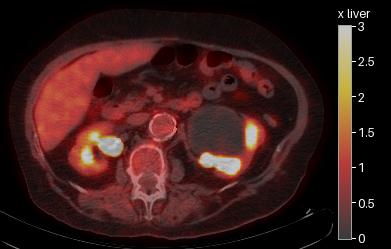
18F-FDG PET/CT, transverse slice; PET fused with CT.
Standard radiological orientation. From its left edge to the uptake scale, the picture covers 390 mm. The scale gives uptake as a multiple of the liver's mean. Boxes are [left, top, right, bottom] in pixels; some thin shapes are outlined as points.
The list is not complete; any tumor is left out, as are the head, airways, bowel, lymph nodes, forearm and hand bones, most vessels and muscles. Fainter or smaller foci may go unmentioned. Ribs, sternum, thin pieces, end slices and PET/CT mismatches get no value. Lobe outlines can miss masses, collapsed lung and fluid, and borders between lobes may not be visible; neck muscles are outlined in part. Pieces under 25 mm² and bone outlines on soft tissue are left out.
Abdomen.
| Structure | Location | Uptake |
|---|---|---|
| left kidney | [211, 117, 264, 177] | mean uptake 2.1 times the liver's |
| right kidney | [68, 122, 112, 173] | mean uptake 1.6 times the liver's |
| liver | outline 132,42 150,42 159,44 160,47 148,62 131,70 116,75 100,72 90,90 89,104 81,121 55,147 42,147 35,110 47,83 85,55 94,54 109,45 126,45 | mean uptake on this slice 1.1 times the whole liver's mean |
| pancreas | [122, 94, 149, 111] | mean uptake 0.7 times the liver's |
| aorta | [149, 113, 175, 138] | mean uptake 0.8 times the liver's |
| inferior vena cava | [127, 113, 148, 125] | - |
| left deep back muscles | [155, 192, 199, 224] | mean uptake 0.5 times the liver's |
| right deep back muscles | [85, 197, 142, 221] | mean uptake 0.5 times the liver's |
| left psoas | [172, 158, 182, 180] | - |
| right psoas | [116, 161, 126, 183] | - |
| vertebrae (parts of two levels) | [128, 144, 165, 199] and [137, 192, 160, 219] | mean uptake 0.9 times the liver's |
| right ribs | [34, 136, 42, 155] and [70, 182, 85, 192] | - |
| left ribs | [276, 146, 280, 152] and [221, 182, 236, 190] | - |
On PET there is increased uptake at [199, 153, 240, 174] and [246, 124, 257, 147], in or next to the left kidney (highest among them: peak above 3 times the liver's mean, the top of the scale). On PET there is increased uptake at [81, 146, 93, 163] and [89, 132, 122, 156], in or next to the right kidney (highest among them: peak above 3 times the liver's mean, the top of the scale).